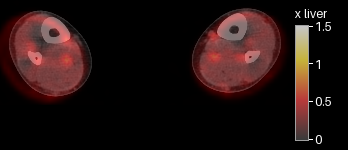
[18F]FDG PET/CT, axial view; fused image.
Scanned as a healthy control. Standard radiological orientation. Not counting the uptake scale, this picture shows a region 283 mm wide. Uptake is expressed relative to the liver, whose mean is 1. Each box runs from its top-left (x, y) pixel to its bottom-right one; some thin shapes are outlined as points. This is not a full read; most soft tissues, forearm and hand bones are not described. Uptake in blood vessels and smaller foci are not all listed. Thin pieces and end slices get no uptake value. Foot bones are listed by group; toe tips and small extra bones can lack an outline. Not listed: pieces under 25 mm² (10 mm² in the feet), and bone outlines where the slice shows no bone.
Lower legs.
[{"structure": "left fibula", "location": "(245, 50) to (259, 62)"}, {"structure": "right fibula", "location": "(28, 51) to (41, 64)"}, {"structure": "left tibia", "location": "(217, 13) to (247, 40)", "uptake": "about 0.1 x liver"}, {"structure": "right tibia", "location": "(41, 17) to (69, 43)", "uptake": "about 0.2 x liver"}]